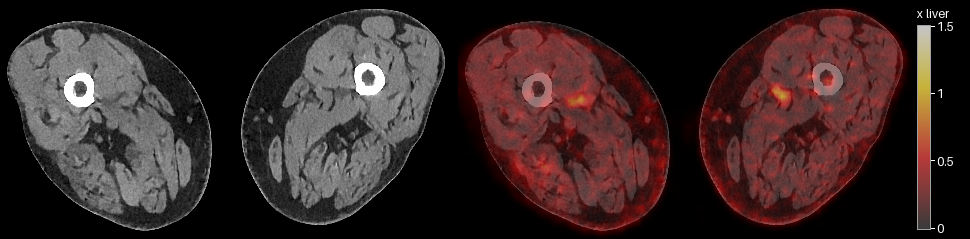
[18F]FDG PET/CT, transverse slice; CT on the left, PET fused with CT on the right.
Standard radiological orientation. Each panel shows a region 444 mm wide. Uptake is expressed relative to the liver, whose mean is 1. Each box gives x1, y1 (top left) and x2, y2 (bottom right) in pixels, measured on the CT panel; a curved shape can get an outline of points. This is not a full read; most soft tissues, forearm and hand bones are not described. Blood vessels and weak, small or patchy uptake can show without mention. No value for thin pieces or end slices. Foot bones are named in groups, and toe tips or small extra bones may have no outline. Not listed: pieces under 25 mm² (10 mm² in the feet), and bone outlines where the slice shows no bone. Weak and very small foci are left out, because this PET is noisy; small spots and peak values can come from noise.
Thighs.
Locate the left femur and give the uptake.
At x1=354 y1=62 x2=384 y2=95; mean uptake 0.2 times the liver's.
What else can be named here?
Right femur: x1=64 y1=71 x2=94 y2=105; mean uptake 0.2 times the liver's